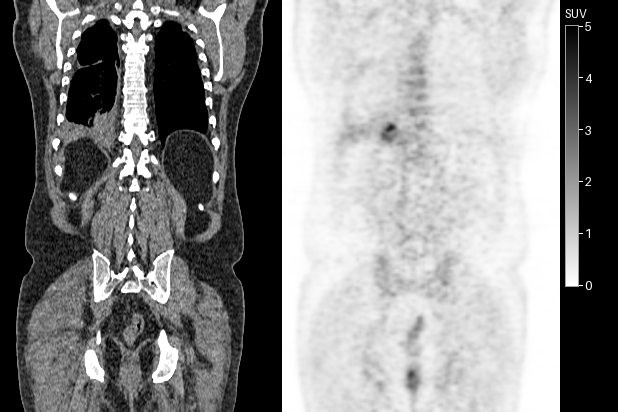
PET/CT with FDG, coronal view; CT on the left, PET in inverted gray scale on the right.
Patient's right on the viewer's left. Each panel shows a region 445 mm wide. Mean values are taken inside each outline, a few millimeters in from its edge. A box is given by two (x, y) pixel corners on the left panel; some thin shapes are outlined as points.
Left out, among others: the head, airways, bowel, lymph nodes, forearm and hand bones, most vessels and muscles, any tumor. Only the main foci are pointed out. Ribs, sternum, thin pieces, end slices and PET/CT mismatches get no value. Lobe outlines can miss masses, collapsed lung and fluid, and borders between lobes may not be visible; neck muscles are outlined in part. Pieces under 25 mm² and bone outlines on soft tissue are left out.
The plane lies in the back part of the trunk.
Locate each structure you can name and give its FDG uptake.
| Structure | Location | Uptake |
|---|---|---|
| liver | (63, 125)-(83, 141) | - |
| left lower lobe | (153, 36)-(207, 143) | SUVmean 0.5 |
| right lower lobe | (66, 58)-(118, 126) | SUVmean 0.7 |
| left upper lobe | (158, 22)-(195, 57) | SUVmean 0.4 |
| right upper lobe | (76, 19)-(117, 68) | SUVmean 0.6 |
| left deep back muscles | (135, 178)-(172, 265) and (143, 0)-(161, 10) | SUVmean 0.9 |
| right deep back muscles | (91, 182)-(129, 269) and (116, 0)-(133, 10) | SUVmean 1.0 |
| left gluteus maximus | (196, 285)-(227, 411) | SUVmean 0.7 |
| right gluteus maximus | (29, 262)-(84, 411) | SUVmean 0.6 |
| left gluteus medius | (171, 257)-(195, 312) and (201, 309)-(209, 315) | SUVmean 0.7 |
| left ilium | (151, 249)-(173, 302) | SUVmean 1.4 |
| left hip bone | (152, 330)-(178, 383) | SUVmean 1.1 |
| right ilium | (92, 249)-(109, 301) | SUVmean 1.5 |
| right ischium | (85, 348)-(103, 381) | SUVmean 1.0 |
| right hip bone | (95, 333)-(100, 344) | - |
| sacrum | (121, 266)-(156, 299) and outline (124, 268) (127, 268) (127, 271) (123, 278) (116, 282) (110, 293) (102, 299) (102, 288) (110, 282) (112, 278) (111, 272) (117, 275) | SUVmean 1.2 |
| left scapula | outline (220, 4) (225, 4) (218, 21) (218, 35) (222, 51) (222, 74) (219, 80) (215, 80) (219, 70) (219, 41) (216, 26) (213, 20) (201, 14) (200, 9) (203, 7) (206, 11) (214, 11) | SUVmean 0.8 |
| right scapula | outline (45, 0) (53, 0) (61, 13) (73, 11) (76, 7) (78, 7) (77, 10) (79, 11) (72, 20) (64, 16) (60, 24) (59, 50) (61, 52) (61, 66) (57, 66) (56, 51) (59, 21) (57, 15) (54, 14) | SUVmean 1.0 |
| vertebrae (parts of 17 levels) | (132, 0)-(142, 8) and (115, 4)-(120, 10) and (151, 6)-(159, 14) and (126, 11)-(148, 20) and (123, 19)-(133, 27) and (141, 21)-(150, 29) and (126, 34)-(145, 48) and (125, 51)-(143, 63) and (124, 64)-(143, 76) and (123, 77)-(145, 89) and (122, 90)-(145, 102) and (124, 105)-(145, 117) and (124, 120)-(145, 134) and (124, 133)-(131, 143) and (139, 133)-(145, 143) and (121, 148)-(133, 173) and (137, 150)-(148, 175) and (119, 165)-(125, 177) and (144, 169)-(150, 177) and (129, 178)-(138, 190) and (118, 187)-(121, 190) and (146, 187)-(148, 190) and (130, 199)-(134, 209) and (129, 215)-(133, 227) and (128, 234)-(131, 242) and (127, 249)-(133, 259) | SUVmean 1.7 |
| right ribs | (83, 15)-(92, 23) and (112, 17)-(120, 23) and (73, 32)-(79, 38) and (121, 34)-(125, 40) and (123, 45)-(124, 50) and (68, 49)-(73, 55) and (64, 64)-(70, 70) and (62, 77)-(68, 85) and (60, 94)-(65, 104) and (57, 114)-(62, 124) and (119, 131)-(123, 141) and (53, 139)-(58, 149) and (113, 157)-(119, 166) and (55, 165)-(60, 173) and (70, 193)-(75, 199) | - |
| left ribs | (154, 21)-(159, 27) and (189, 24)-(195, 31) and (146, 34)-(151, 40) and (196, 39)-(203, 48) and (145, 45)-(147, 51) and (199, 54)-(205, 61) and (202, 69)-(208, 76) and (205, 82)-(211, 91) and (205, 97)-(211, 108) and (210, 116)-(214, 126) and (148, 131)-(153, 141) and (212, 137)-(218, 149) and (151, 155)-(156, 162) and (213, 170)-(217, 181) and (199, 202)-(201, 209) | - |